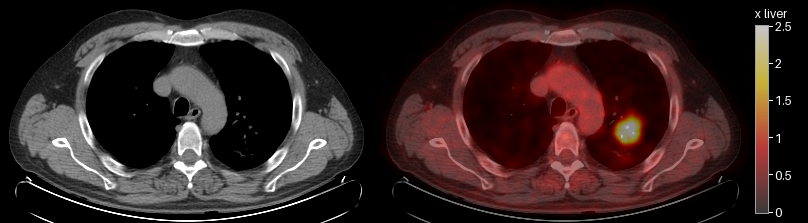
18F-FDG PET/CT, transverse slice; left: CT; right: fused PET/CT.
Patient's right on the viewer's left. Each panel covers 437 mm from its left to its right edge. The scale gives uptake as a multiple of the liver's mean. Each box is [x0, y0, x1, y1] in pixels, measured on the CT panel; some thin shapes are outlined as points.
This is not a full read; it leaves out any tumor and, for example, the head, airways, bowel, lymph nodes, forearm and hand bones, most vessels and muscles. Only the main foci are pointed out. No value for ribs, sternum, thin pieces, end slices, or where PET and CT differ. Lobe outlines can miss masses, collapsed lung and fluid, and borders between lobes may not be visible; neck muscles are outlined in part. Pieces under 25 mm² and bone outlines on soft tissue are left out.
Thoracic level.
The lower lobe of the left lung is at [214, 150, 254, 168]. Upper lobe of the left lung, [201, 41, 291, 165], about 0.2 x liver. The upper lobe of the right lung is at [87, 41, 178, 166], about 0.2 x liver. Aorta, [173, 67, 226, 133], about 0.7 x liver. The left paraspinal muscles are at [194, 170, 221, 193], about 0.5 x liver. Right paraspinal muscles [155, 171, 185, 194]: about 0.6 x liver. The left scapula is at outline 315,139 324,140 324,145 311,149 299,165 280,175 275,181 274,188 270,190 268,184 278,175 302,160 310,143. The right scapula is at outline 57,138 66,139 77,160 114,185 107,188 102,177 77,162 67,147 56,146 53,141. Sternum: [169, 30, 202, 45]. Vertebrae (parts of two levels), [183, 123, 196, 128] and [178, 128, 201, 154] and [174, 161, 205, 179], about 0.7 x liver. The right ribs are at [85, 55, 103, 81] and [79, 115, 92, 146] and [103, 158, 128, 175]. Left ribs: [271, 52, 288, 72] and [292, 96, 301, 128] and [266, 149, 286, 171].
Focal uptake in the left lung field, in or next to the upper lobe of the left lung, at [238, 117, 263, 143]: peak above the display maximum of 2.5 x liver.